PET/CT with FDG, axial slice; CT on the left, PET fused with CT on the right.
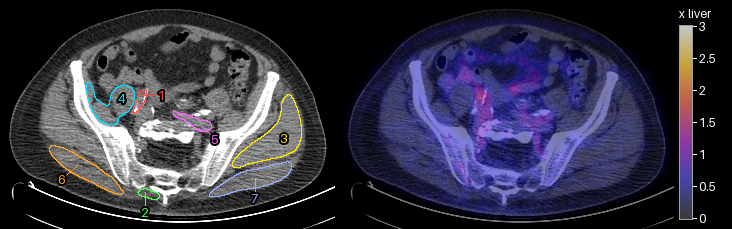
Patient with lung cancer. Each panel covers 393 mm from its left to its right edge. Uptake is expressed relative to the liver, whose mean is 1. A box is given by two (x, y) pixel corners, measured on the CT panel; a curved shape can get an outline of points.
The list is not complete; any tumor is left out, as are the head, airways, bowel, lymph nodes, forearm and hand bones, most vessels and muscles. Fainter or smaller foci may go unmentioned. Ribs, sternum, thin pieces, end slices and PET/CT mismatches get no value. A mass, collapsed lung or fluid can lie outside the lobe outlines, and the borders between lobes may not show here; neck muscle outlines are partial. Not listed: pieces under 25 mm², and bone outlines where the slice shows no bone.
The slice passes through the pelvis.
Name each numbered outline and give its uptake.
1: right iliac artery
2: right deep back muscles
3: left gluteus medius, mean uptake 0.3 times the liver's
4: right iliopsoas, mean uptake 0.4 times the liver's
5: left iliac vein
6: right gluteus maximus, mean uptake 0.3 times the liver's
7: left gluteus maximus, mean uptake 0.3 times the liver's
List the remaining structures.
Left iliac artery: (176, 100)-(190, 107) and (199, 110)-(212, 118)
Right iliac vein: (135, 108)-(146, 122)
Left deep back muscles: (179, 194)-(187, 198)
Right gluteus medius: (40, 90)-(104, 160); mean uptake 0.3 times the liver's
Left gluteus minimus: outline (277, 84) (282, 87) (283, 95) (276, 118) (269, 128) (250, 139) (249, 136) (267, 115)
Right gluteus minimus: outline (66, 77) (71, 83) (73, 102) (88, 129) (76, 122) (68, 110) (63, 95) (63, 83)
Left iliopsoas: (205, 78)-(266, 130); mean uptake 0.3 times the liver's
Left ilium: outline (270, 72) (277, 74) (278, 80) (264, 119) (236, 147) (216, 181) (207, 185) (208, 161) (216, 151) (218, 134) (236, 130) (249, 121) (264, 95); mean uptake 0.5 times the liver's
Right ilium: outline (76, 61) (81, 62) (81, 78) (90, 111) (104, 125) (120, 129) (127, 168) (127, 177) (123, 183) (114, 175) (99, 137) (75, 105) (70, 65); mean uptake 0.7 times the liver's
Sacrum: outline (123, 130) (133, 143) (134, 156) (139, 163) (181, 174) (176, 180) (180, 189) (168, 194) (165, 202) (163, 194) (150, 187) (155, 184) (155, 178) (151, 174) (143, 177) (143, 186) (138, 188) (133, 184) (121, 138) and outline (214, 138) (216, 144) (205, 166) (203, 184) (194, 191) (186, 189) (190, 180) (188, 171) (201, 162) (206, 148) and (143, 131)-(188, 141); mean uptake 0.5 times the liver's